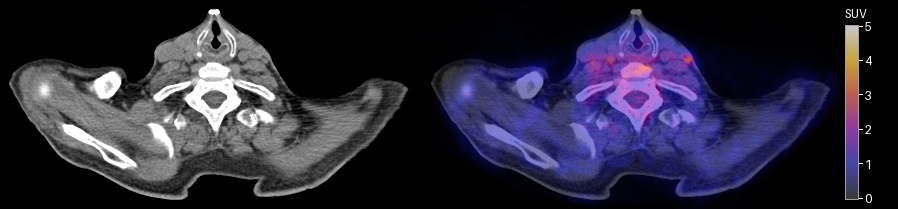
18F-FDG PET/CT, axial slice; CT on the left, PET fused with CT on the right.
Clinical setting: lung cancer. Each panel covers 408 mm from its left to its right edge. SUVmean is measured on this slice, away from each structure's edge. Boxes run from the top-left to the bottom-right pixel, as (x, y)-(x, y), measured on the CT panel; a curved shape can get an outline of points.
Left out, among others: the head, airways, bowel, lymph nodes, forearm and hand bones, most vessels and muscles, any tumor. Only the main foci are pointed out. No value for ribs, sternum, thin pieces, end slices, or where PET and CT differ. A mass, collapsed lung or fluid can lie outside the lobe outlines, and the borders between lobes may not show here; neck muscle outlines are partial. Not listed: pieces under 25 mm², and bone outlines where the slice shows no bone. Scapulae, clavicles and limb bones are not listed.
The slice passes through the thoracic inlet.
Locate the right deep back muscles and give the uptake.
At (182, 116)-(209, 148); SUVmean about 1.1.
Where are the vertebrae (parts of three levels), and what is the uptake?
At (199, 62)-(229, 77) and (184, 79)-(240, 132) and (238, 109)-(255, 126) and (174, 115)-(184, 128); SUVmean about 1.7.
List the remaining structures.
Left ribs: (236, 81)-(273, 100) and (256, 110)-(270, 120)
Right rib: (154, 82)-(190, 100)
Left deep back muscles: (222, 119)-(249, 149); SUVmean about 0.8